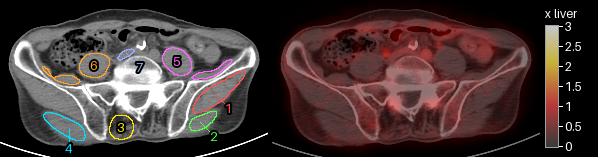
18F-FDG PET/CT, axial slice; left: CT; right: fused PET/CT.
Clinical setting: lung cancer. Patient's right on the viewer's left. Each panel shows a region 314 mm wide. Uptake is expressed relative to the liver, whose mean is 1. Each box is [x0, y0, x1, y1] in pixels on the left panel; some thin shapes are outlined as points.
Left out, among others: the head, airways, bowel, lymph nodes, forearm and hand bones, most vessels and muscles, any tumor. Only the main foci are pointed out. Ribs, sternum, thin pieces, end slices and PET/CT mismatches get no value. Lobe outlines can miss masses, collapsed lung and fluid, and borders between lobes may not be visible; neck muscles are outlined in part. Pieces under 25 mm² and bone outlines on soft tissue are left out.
Pelvis.
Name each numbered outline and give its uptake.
1: left gluteus medius, mean uptake 0.2 times the liver's
2: left gluteus maximus
3: right deep back muscles, mean uptake 0.3 times the liver's
4: right gluteus maximus, mean uptake 0.2 times the liver's
5: left psoas and iliacus, mean uptake 0.2 times the liver's
6: right iliopsoas, mean uptake 0.3 times the liver's
7: right common iliac vein
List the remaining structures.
Left iliac artery: [150, 49, 159, 56]
Right common iliac artery: [136, 40, 144, 48]
Left iliac vein: [136, 51, 158, 60]
Left deep back muscles: [142, 113, 164, 136]; mean uptake 0.3 times the liver's
Right gluteus medius: outline 18,71 72,100 79,109 79,115 72,117 38,102 17,75; mean uptake 0.2 times the liver's
Left ilium: outline 248,48 254,53 252,66 200,89 192,98 184,127 176,135 170,136 168,129 172,108 187,84 190,81 213,78 235,62; mean uptake 0.4 times the liver's
Right ilium: outline 23,41 30,44 37,66 47,77 63,86 85,87 89,97 105,116 104,139 97,139 88,130 80,107 69,94 17,66 14,53; mean uptake 0.4 times the liver's
Sacrum: [85, 76, 183, 120]; mean uptake 0.4 times the liver's
Vertebra: [116, 56, 161, 81]; mean uptake 0.5 times the liver's